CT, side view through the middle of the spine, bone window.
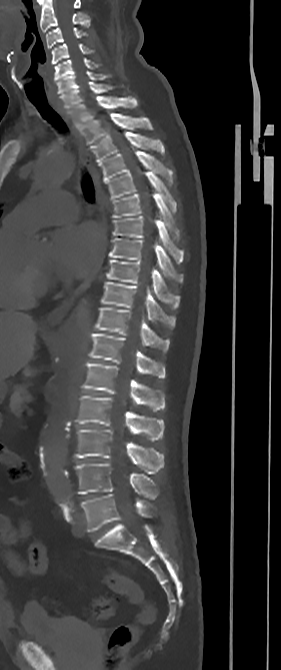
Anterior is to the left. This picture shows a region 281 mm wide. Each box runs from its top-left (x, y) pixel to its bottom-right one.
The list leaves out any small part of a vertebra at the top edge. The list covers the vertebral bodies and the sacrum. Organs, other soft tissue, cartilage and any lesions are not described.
[{"structure": "C2", "location": "(39, 0) to (58, 29) (cut by the top edge)"}, {"structure": "C3", "location": "(47, 30) to (62, 43)"}, {"structure": "C4", "location": "(53, 43) to (68, 57)"}, {"structure": "C5", "location": "(56, 60) to (71, 73)"}, {"structure": "C6", "location": "(58, 74) to (74, 89)"}, {"structure": "C7", "location": "(62, 88) to (80, 103)"}, {"structure": "T1", "location": "(71, 102) to (90, 121)"}, {"structure": "T2", "location": "(82, 119) to (101, 139)"}, {"structure": "T3", "location": "(95, 136) to (114, 155)"}, {"structure": "T4", "location": "(101, 154) to (125, 175)"}, {"structure": "T5", "location": "(108, 173) to (135, 195)"}, {"structure": "T6", "location": "(114, 194) to (139, 215)"}, {"structure": "T7", "location": "(116, 216) to (141, 235)"}, {"structure": "T8", "location": "(113, 236) to (141, 257)"}, {"structure": "T9", "location": "(109, 258) to (139, 281)"}, {"structure": "T10", "location": "(103, 282) to (136, 305)"}, {"structure": "T11", "location": "(98, 306) to (130, 331)"}, {"structure": "T12", "location": "(92, 332) to (122, 359)"}, {"structure": "L1", "location": "(86, 362) to (116, 389)"}, {"structure": "L2", "location": "(79, 396) to (111, 422)"}, {"structure": "L3", "location": "(78, 428) to (112, 455)"}, {"structure": "L4", "location": "(77, 462) to (112, 491)"}, {"structure": "L5", "location": "(83, 494) to (118, 527)"}, {"structure": "sacrum and coccyx", "location": "(95, 522) to (182, 639)"}]